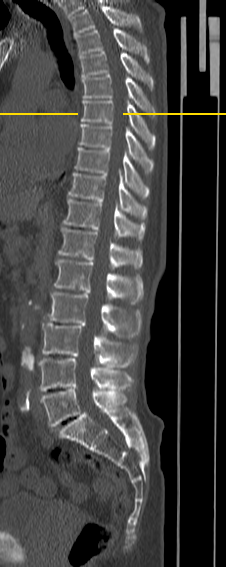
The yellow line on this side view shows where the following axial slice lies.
The line crosses the T7 vertebral body.
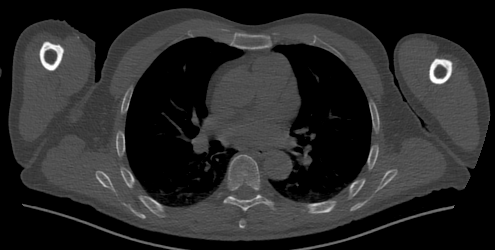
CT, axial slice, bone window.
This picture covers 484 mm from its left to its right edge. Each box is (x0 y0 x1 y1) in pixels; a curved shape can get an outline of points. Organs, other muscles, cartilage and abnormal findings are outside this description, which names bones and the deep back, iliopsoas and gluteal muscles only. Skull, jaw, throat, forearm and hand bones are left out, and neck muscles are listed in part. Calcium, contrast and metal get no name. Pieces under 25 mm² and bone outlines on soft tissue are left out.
Labeled structures:
Part of T6: (240 218 245 226)
T7 vertebra: (227 155 259 189) and (223 195 274 209)
Left 3rd rib: (323 43 343 60)
Left 4th rib: (369 100 379 132)
Left 5th rib: (368 146 377 169)
Left 6th rib: (349 180 363 199)
Left 7th rib: (307 201 334 212)
Right 4th rib: (121 87 133 114)
Right 5th rib: (117 132 125 156)
Right 6th rib: (121 167 134 188)
Right 7th rib: (140 195 165 217)
Sternum: (231 33 270 49)
Left humerus: (429 58 452 84)
Right humerus: (39 41 63 71)
Left scapula: outline 392,169 397,171 394,177 360,207 351,210 351,207 356,203 368,198 376,189 384,174
Right scapula: (95 171 117 195) and (123 203 145 217)
Left deep back muscles: (249 206 288 225)
Right deep back muscles: (201 206 239 225)